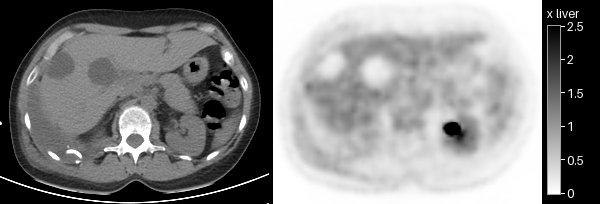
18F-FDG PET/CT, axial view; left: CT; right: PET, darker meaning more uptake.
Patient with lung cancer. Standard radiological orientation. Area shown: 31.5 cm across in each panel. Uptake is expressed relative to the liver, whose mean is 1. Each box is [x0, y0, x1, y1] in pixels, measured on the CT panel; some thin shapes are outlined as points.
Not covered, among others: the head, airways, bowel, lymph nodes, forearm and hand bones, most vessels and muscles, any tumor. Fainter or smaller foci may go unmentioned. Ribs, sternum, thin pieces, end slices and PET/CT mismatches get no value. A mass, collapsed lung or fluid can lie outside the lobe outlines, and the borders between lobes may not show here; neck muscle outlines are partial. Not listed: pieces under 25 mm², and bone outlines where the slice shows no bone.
The slice passes through the abdomen.
Anatomy and uptake:
Right adrenal gland: [110, 98, 121, 107]
Left kidney: [165, 116, 205, 155]; mean uptake 1.3 times the liver's
Liver: [39, 30, 212, 134]; here 1.0 times the whole liver's mean
Pancreas: [159, 75, 194, 111] and [137, 76, 155, 83]; mean uptake 0.8 times the liver's
Spleen: [213, 120, 236, 147]; mean uptake 0.7 times the liver's
Stomach: [183, 57, 208, 82]; mean uptake 0.6 times the liver's
Aorta: [141, 94, 155, 108]
Inferior vena cava: [118, 83, 139, 97]
Left deep back muscles: [139, 152, 188, 179]; mean uptake 0.3 times the liver's
Right deep back muscles: [79, 155, 132, 180]; mean uptake 0.3 times the liver's
Left psoas: [153, 123, 157, 138]
Right psoas: [113, 130, 116, 137]
Vertebra: outline 132,107 140,108 149,118 149,143 163,148 152,152 143,150 135,161 129,151 118,154 114,150 105,150 121,143 119,120 123,112; mean uptake 0.9 times the liver's
Right ribs: [27, 68, 36, 83] and [25, 113, 29, 128] and [48, 151, 57, 159]
Left ribs: [225, 53, 231, 61] and [241, 77, 247, 89] and [240, 116, 245, 129] and [207, 151, 218, 159] and [180, 156, 190, 159]
Increased uptake in or close to the left kidney lies at [171, 122, 190, 139]; peak above 2.5 times the liver's mean, the top of the scale.